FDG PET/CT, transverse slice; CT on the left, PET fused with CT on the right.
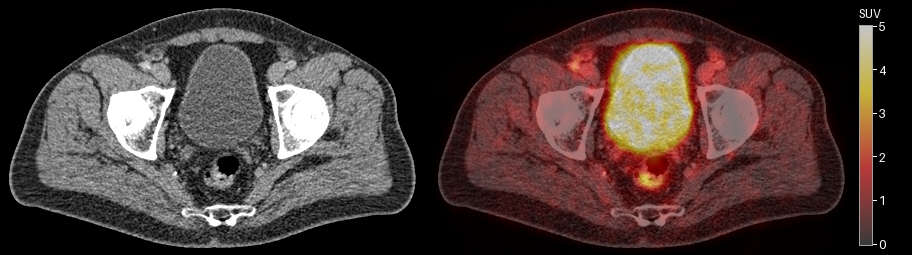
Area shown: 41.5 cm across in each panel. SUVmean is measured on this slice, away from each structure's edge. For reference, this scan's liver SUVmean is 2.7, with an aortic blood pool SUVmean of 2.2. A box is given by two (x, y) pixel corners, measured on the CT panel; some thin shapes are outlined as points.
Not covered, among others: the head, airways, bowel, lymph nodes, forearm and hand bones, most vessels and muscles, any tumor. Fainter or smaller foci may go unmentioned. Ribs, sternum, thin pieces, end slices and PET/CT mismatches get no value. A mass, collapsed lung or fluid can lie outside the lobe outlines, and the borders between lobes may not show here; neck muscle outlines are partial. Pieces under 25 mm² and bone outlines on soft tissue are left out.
Pelvis.
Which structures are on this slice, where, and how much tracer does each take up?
| Structure | Location | Uptake |
|---|---|---|
| urinary bladder | (179, 45)-(262, 142) | peak over SUV 5, where the scale ends |
| left external iliac or femoral artery | (287, 60)-(296, 69) | - |
| right external iliac or femoral artery | (140, 61)-(150, 69) | - |
| left external iliac or femoral vein | (268, 63)-(286, 82) | SUVmean about 1.7, below the liver |
| right external iliac or femoral vein | (151, 63)-(170, 82) | SUVmean about 1.5, below the liver |
| left gluteus maximus | (262, 149)-(387, 219) | SUVmean about 0.5 |
| right gluteus maximus | outline (47, 143) (53, 144) (63, 154) (119, 167) (147, 181) (175, 204) (181, 219) (175, 223) (165, 222) (109, 197) (47, 182) (40, 169) (40, 155) | SUVmean about 0.6 |
| left gluteus medius | (331, 95)-(378, 157) | SUVmean about 0.7 |
| right gluteus medius | (47, 92)-(90, 153) | SUVmean about 0.7 |
| left gluteus minimus | outline (345, 87) (353, 92) (349, 116) (335, 143) (329, 148) (321, 148) | SUVmean about 0.8 |
| right gluteus minimus | outline (88, 95) (92, 95) (99, 114) (119, 146) (110, 145) (83, 120) (82, 107) | SUVmean about 0.9 |
| left iliopsoas | (288, 58)-(343, 86) | SUVmean about 0.8 |
| right iliopsoas | (94, 58)-(150, 88) | SUVmean about 0.8 |
| left ilium and acetabulum | (268, 84)-(329, 157) | SUVmean about 0.5 |
| right ilium and acetabulum | (108, 86)-(173, 159) | SUVmean about 0.6 |
| sacrum | (182, 204)-(255, 225) | SUVmean about 0.7 |
| left femur | (293, 101)-(320, 128) | SUVmean about 0.3 |